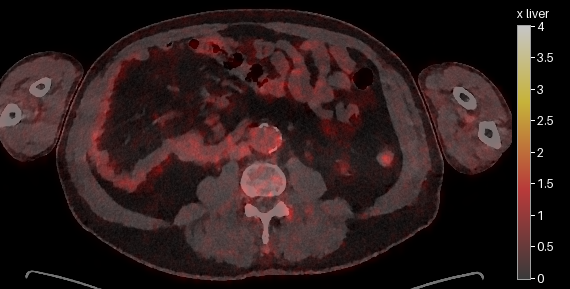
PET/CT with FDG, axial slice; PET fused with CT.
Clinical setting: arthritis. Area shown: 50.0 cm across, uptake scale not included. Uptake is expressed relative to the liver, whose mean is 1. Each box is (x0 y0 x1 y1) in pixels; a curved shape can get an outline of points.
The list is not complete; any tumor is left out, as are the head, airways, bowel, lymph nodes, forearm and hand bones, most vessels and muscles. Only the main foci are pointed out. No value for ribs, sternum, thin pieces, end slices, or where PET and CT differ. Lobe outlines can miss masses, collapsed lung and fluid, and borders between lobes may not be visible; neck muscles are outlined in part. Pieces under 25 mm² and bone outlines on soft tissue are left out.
The slice passes through the abdomen.
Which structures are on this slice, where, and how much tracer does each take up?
Aorta, (249 125 280 152), mean uptake 0.8 times the liver's. Inferior vena cava, (229 143 249 158), mean uptake 0.9 times the liver's. The left deep back muscles are at (272 209 342 259), mean uptake 0.2 times the liver's. The right deep back muscles are at (189 217 260 263), mean uptake 0.2 times the liver's. Left psoas (288 161 323 199): mean uptake 0.2 times the liver's. Right psoas, (198 164 237 205), mean uptake 0.2 times the liver's. The vertebra is at (239 162 286 196) and outline 281,203 287,216 275,216 269,222 268,244 264,247 264,226 261,219 257,216 247,218 245,208 252,206 261,214 268,214, mean uptake 0.6 times the liver's.